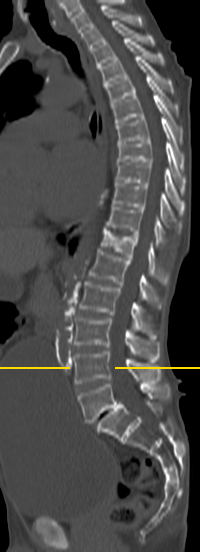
The yellow line on this side view shows where the following axial slice lies.
Level: L4.
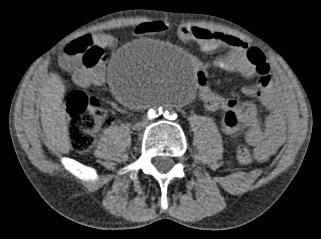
Axial CT, soft-tissue window.
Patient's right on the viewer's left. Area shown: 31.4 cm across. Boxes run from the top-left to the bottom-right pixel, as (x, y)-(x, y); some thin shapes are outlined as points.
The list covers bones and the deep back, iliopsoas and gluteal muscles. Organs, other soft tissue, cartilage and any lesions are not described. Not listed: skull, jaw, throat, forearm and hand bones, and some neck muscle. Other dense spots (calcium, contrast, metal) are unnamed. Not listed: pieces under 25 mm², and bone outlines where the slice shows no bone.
[{"structure": "L4 vertebra", "location": "outline (161, 120) (179, 125) (186, 144) (182, 155) (149, 157) (149, 163) (160, 174) (168, 173) (177, 165) (182, 167) (183, 175) (172, 176) (166, 185) (166, 207) (161, 206) (161, 187) (151, 173) (144, 172) (142, 167) (134, 178) (130, 176) (131, 170) (120, 173) (143, 153) (146, 128)"}, {"structure": "right ilium", "location": "(60, 157)-(97, 181)"}, {"structure": "left deep back muscles", "location": "(170, 177)-(222, 218)"}, {"structure": "right deep back muscles", "location": "(104, 177)-(157, 220)"}, {"structure": "left psoas", "location": "(190, 116)-(222, 163)"}, {"structure": "right psoas", "location": "(95, 125)-(131, 161)"}]